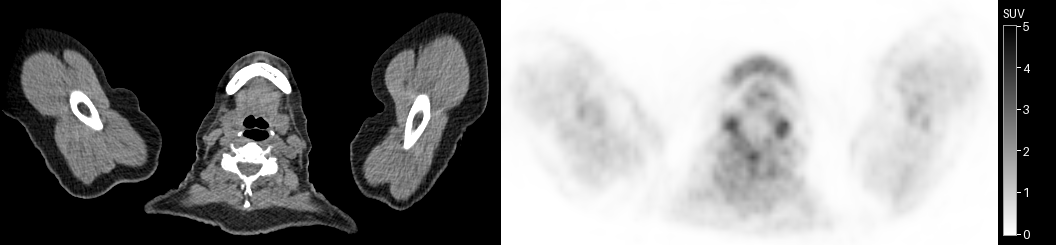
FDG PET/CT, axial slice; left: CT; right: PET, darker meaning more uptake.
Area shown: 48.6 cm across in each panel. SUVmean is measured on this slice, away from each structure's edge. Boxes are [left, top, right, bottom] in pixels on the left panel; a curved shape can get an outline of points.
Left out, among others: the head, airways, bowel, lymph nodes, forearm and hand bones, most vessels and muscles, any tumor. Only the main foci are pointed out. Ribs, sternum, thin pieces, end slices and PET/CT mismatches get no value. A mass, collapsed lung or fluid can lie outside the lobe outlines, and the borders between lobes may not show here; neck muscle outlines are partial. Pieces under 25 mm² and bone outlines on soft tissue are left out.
Level of the middle cervical spine.
Left deep back muscles (part) at [255, 189, 273, 203]. The right deep back muscles (part) are at [217, 184, 237, 200]. Left humerus, [404, 93, 429, 149], SUVmean 1.0. Right humerus [70, 90, 102, 130]: SUVmean 1.2. The cervical vertebrae (parts of three levels) are at [246, 143, 256, 148] and [221, 146, 276, 174] and [240, 175, 257, 194].
Focal uptake at the level of the middle of the neck, right of the midline, in front of the spine, at [226, 120, 235, 130]: peak SUV 3.5 in this picture. A focus of increased uptake lies at the level of the middle of the neck, left of the midline, in front of the spine, at [277, 123, 285, 134]; peak SUV 3.4 in this picture.